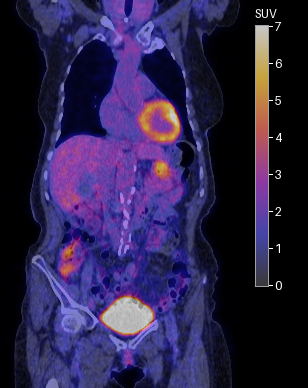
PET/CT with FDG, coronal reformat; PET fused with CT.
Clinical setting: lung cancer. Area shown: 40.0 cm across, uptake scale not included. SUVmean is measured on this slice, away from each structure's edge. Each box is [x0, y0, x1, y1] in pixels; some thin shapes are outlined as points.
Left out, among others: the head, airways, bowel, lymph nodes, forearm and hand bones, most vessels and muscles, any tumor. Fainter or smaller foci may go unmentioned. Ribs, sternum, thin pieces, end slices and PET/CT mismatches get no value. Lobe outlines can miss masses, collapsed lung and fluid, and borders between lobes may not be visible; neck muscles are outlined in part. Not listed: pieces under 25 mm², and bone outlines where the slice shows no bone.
The plane lies in the front part of the trunk.
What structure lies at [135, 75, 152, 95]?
Pulmonary artery, SUVmean 1.9.
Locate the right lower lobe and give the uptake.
At [56, 124, 104, 145]; SUVmean 0.6.
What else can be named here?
Left iliopsoas: [185, 292, 193, 321]
Stomach: [150, 159, 171, 190]; SUVmean 3.7
Right upper lobe: [65, 41, 115, 87]; SUVmean 0.5
Left ilium: [203, 276, 205, 282]
Urinary bladder: [99, 304, 147, 335]; peak above SUV 7, the top of the scale
Left thyroid lobe: [128, 0, 138, 25]; SUVmean 2.0
Left common iliac artery: [128, 244, 132, 248]
Right femur: [61, 313, 80, 333] and [46, 377, 57, 387]; SUVmean 1.1
Right gluteus minimus: [39, 268, 54, 321]; SUVmean 0.9
Left upper lobe: outline 163,47 181,71 186,119 191,129 193,141 187,138 174,105 150,80 142,65 142,60 147,54 160,51; SUVmean 0.5
Right ventricle: [126, 114, 141, 138]
Right thyroid lobe: [116, 0, 127, 25]; SUVmean 2.2
Right external iliac or femoral vein: [87, 302, 94, 310]
Inferior vena cava: [97, 163, 113, 205] and outline 104,210 115,227 115,230 119,236 118,241 112,241 110,237 109,223 104,216 and [107, 135, 121, 147]; SUVmean 2.1
Left ventricle: [136, 105, 174, 140]; SUVmean 3.6
Right ribs: [93, 34, 103, 40] and [77, 47, 82, 53] and [67, 66, 69, 72] and [61, 82, 63, 91] and [61, 97, 63, 104] and [59, 112, 62, 121] and [56, 129, 59, 140] and [48, 152, 52, 158] and [44, 171, 45, 179] and [45, 191, 48, 198]
Right common iliac artery: [118, 244, 127, 258]
Right gluteus medius: [29, 276, 42, 320]; SUVmean 0.9
Right clavicle: [101, 17, 113, 29] and [114, 34, 120, 42]
Left ribs: [154, 37, 164, 48] and [171, 52, 174, 59] and [182, 71, 184, 78] and [186, 88, 187, 96] and [186, 105, 188, 113] and [189, 120, 193, 128] and [196, 142, 199, 151] and [200, 167, 202, 177] and [200, 187, 202, 196]
Liver: [49, 135, 129, 213] and [136, 144, 165, 160]; SUVmean 2.6
Aorta: [114, 49, 141, 110] and [117, 156, 135, 203] and [122, 223, 127, 241] and [126, 208, 129, 213]; SUVmean 2.1
Left femoral vein: [163, 315, 171, 333]
Right hip bone around the acetabulum: outline 34,255 41,255 50,275 54,277 67,295 76,304 87,307 92,313 97,321 91,329 87,329 83,323 79,323 78,319 72,314 61,312 61,302 48,277 32,261; SUVmean 1.2
Right atrium: [100, 88, 132, 136]; SUVmean 2.0
Right external iliac artery: [88, 296, 92, 301]
Left clavicle: [136, 22, 152, 46]; SUVmean 1.4
Right humerus: [51, 0, 55, 1]
Left external iliac or femoral artery: [168, 309, 176, 335]
Right pubic bone: [109, 334, 125, 351]
Left pubic bone: outline 156,319 158,324 156,329 151,329 146,335 142,336 133,350 132,348 128,348 128,343 131,339 137,336 142,331 142,328; SUVmean 1.6
Myocardium: outline 149,99 165,99 171,103 176,112 179,130 176,140 171,143 157,143 156,141 147,140 140,134 136,125 135,114 141,118 144,128 153,137 165,141 174,134 175,124 168,107 165,104 154,104 147,108 144,103; SUVmean 4.0
Right middle lobe: [62, 84, 109, 128]; SUVmean 0.5
Right iliopsoas: outline 88,261 91,262 90,280 85,291 85,303 79,305 59,284 51,272 54,272 68,283 78,285 84,264 and [57, 336, 70, 351]; SUVmean 1.3
Pancreas: [144, 178, 155, 192]; SUVmean 2.3
On PET there is increased uptake at [100, 296, 152, 335], in or next to the urinary bladder (peak above SUV 7, the top of the scale).
There is also increased uptake at [64, 247, 72, 258] and [61, 264, 71, 273] (brightest of these: peak SUV 5.4 in this picture), outside the named organs.